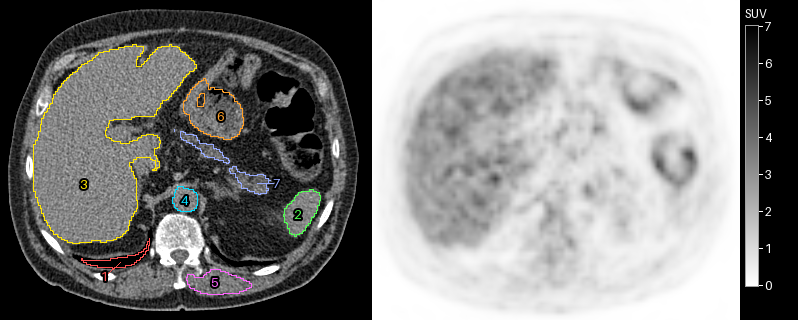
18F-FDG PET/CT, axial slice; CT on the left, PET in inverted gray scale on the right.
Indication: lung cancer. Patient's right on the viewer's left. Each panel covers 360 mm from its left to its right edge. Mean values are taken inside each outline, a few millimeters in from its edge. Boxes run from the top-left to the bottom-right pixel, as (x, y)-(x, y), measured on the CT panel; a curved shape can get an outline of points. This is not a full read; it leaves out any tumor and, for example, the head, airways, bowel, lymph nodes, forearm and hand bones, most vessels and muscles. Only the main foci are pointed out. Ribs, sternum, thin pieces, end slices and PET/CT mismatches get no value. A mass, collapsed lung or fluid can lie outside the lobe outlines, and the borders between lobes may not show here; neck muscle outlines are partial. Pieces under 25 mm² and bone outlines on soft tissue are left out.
Lower chest and upper abdomen.
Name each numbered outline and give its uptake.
1: right lower lobe
2: spleen
3: liver, SUVmean about 2.7
4: aorta, SUVmean about 1.6
5: left deep back muscles, SUVmean about 0.9
6: stomach, SUVmean about 1.4
7: pancreas, SUVmean about 1.1
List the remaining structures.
Left adrenal gland: (206, 181)-(236, 199)
Right adrenal gland: (137, 178)-(143, 199)
Inferior vena cava: (134, 158)-(154, 174); SUVmean about 2.6
Portal and splenic vein: (107, 124)-(133, 142) and (226, 177)-(240, 188); SUVmean about 2.1
Right deep back muscles: (112, 268)-(173, 294); SUVmean about 1.0
Vertebrae (parts of two levels): (155, 214)-(203, 274) and (175, 278)-(183, 288); SUVmean about 1.7
Right ribs: (37, 100)-(46, 113) and (27, 155)-(31, 176) and (41, 231)-(62, 251) and (93, 274)-(114, 279)
Left ribs: (334, 138)-(337, 156) and (318, 200)-(333, 225) and (255, 266)-(279, 274)
There is a focus of increased uptake in the lower chest or upper abdomen, left of the midline (peak SUV 4.9 in this picture), at (313, 152)-(320, 160). A focus of increased uptake lies in the lower chest or upper abdomen, left of the midline, at (285, 160)-(290, 170); peak SUV 4.7 in this picture.